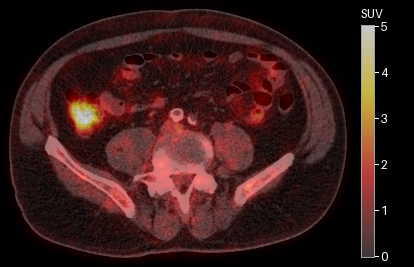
PET/CT with FDG, axial view; PET fused with CT.
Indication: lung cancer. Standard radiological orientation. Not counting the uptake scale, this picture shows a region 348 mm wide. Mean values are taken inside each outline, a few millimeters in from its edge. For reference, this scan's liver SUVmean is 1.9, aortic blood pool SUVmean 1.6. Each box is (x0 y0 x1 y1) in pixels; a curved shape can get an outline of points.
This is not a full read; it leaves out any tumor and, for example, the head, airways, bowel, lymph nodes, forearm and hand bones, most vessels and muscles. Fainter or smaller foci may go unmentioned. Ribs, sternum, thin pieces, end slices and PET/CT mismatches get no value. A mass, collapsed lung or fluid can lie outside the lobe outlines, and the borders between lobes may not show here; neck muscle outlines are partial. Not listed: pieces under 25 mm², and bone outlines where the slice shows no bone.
Lower abdomen, at the iliac crests.
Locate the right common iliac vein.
At (161 122 172 133).
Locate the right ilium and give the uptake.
Outline 48,136 55,137 79,167 120,185 135,207 133,216 127,216 106,192 48,153 45,150; SUVmean about 1.4.
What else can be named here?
Right iliacus: (88 167 110 176)
Right deep back muscles: (139 196 180 236); SUVmean about 0.7
Right gluteus medius: outline 50,159 55,159 106,194 116,205 116,212 108,212 67,189 54,175; SUVmean about 0.9
Vertebrae (parts of two levels): (205 143 210 153) and outline 159,150 164,150 176,162 201,165 215,182 212,192 203,179 196,179 193,183 195,172 179,172 167,176 172,186 167,181 159,183 151,195 148,185 134,177 154,169 154,153 and (196 180 209 189) and (156 184 170 193) and (173 185 192 212); SUVmean about 1.6
Left psoas: (211 123 250 167); SUVmean about 1.0
Right common iliac artery: (168 108 183 121)
Left deep back muscles: (193 197 232 235); SUVmean about 0.6
Right psoas: (108 128 153 170); SUVmean about 0.8
Left common iliac vein: (173 123 183 130)
Left ilium: outline 287,153 293,154 289,166 237,206 234,201 237,187; SUVmean about 1.5
Left common iliac artery: (188 114 196 126)
There is also increased uptake at (73 107 93 124) (peak over SUV 5, where the scale ends), outside the named organs.